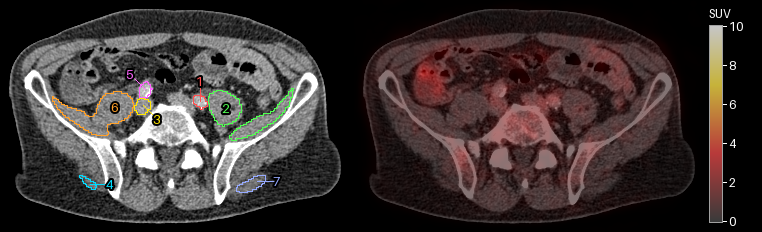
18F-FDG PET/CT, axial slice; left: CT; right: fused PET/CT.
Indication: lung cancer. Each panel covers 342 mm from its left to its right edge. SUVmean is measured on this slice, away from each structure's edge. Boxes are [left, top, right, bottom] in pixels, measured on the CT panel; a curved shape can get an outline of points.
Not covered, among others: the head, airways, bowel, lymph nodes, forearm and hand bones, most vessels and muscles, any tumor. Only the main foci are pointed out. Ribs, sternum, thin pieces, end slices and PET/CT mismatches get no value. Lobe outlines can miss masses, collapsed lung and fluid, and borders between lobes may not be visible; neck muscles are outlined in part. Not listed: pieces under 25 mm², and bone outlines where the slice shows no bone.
The slice passes through the pelvis.
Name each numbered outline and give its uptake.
1: left iliac artery
2: left psoas and iliacus, SUVmean 0.8
3: right iliac vein
4: right gluteus maximus
5: right iliac artery
6: right iliopsoas, SUVmean 0.7
7: left gluteus maximus
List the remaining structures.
Left iliac vein: [169, 93, 195, 115]; SUVmean 1.5
Left deep back muscles: [176, 173, 210, 207]; SUVmean 0.6
Right deep back muscles: [125, 168, 164, 207]; SUVmean 0.6
Left gluteus medius: outline 311,98 315,98 312,121 292,151 237,180 234,170 240,158 254,145 284,127; SUVmean 0.5
Right gluteus medius: outline 28,96 95,153 101,174 86,171 43,135 29,109; SUVmean 0.5
Left ilium: outline 306,71 316,79 310,97 289,118 239,153 228,173 224,198 221,203 216,203 214,173 225,145 249,141 272,127 290,106 297,84; SUVmean 0.9
Right ilium: outline 31,70 41,75 51,103 71,124 93,138 107,139 121,168 118,198 114,198 105,186 105,173 96,150 62,123 25,86 25,76; SUVmean 1.1
Sacrum: [114, 141, 125, 157] and [213, 145, 219, 158] and [168, 179, 173, 187]
Vertebra: [128, 105, 207, 147] and [140, 153, 156, 167] and [182, 155, 198, 167]; SUVmean 1.6